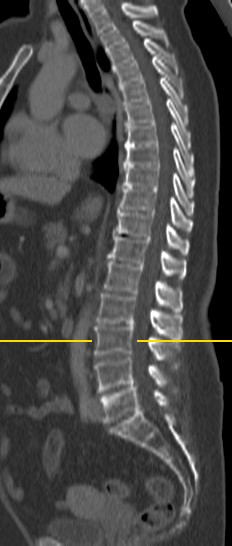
Sagittal CT along the spine; the yellow line, broken over the vertebra, marks the level of the next picture.
The line runs through the body of L3.
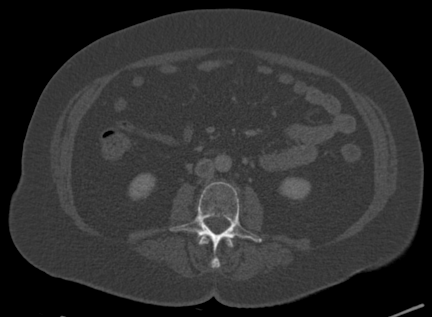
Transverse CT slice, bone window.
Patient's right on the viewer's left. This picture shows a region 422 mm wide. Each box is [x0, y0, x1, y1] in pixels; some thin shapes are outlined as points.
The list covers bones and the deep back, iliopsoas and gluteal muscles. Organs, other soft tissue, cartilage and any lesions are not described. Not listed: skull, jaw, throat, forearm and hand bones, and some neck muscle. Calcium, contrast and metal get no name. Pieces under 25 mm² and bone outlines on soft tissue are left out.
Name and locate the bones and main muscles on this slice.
[{"structure": "part of L2", "location": "[199, 236, 207, 243] and [213, 258, 218, 266] and [227, 239, 232, 246]"}, {"structure": "L3 vertebra", "location": "outline 213,182 226,182 236,191 238,223 247,232 258,236 260,241 238,235 222,237 213,251 209,235 186,229 171,231 170,228 189,224 197,217 202,191"}, {"structure": "left deep back muscles", "location": "[222, 242, 286, 280]"}, {"structure": "right deep back muscles", "location": "[140, 235, 207, 275]"}, {"structure": "left psoas", "location": "[244, 188, 261, 229]"}, {"structure": "right psoas", "location": "[171, 185, 193, 221]"}]